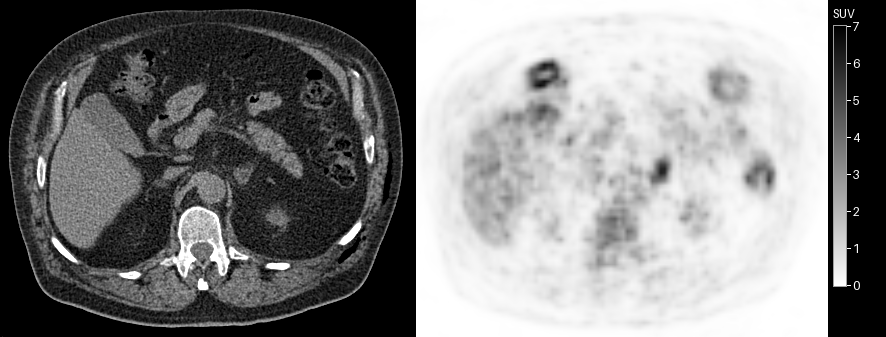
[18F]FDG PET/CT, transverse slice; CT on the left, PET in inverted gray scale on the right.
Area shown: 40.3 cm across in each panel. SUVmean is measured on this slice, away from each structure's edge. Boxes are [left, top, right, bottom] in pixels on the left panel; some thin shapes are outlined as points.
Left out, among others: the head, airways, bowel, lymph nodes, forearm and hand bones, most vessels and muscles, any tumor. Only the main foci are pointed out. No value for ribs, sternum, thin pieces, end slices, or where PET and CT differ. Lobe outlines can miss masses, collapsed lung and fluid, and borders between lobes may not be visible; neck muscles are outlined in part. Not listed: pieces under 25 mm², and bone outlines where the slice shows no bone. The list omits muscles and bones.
Abdomen.
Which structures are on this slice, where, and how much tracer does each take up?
Left adrenal [234, 167, 253, 183]: overlapped by the focus. The right adrenal is at [155, 179, 166, 186]. Gallbladder [81, 93, 139, 149]: mean SUV 2.0, similar to the liver. Left kidney at [266, 207, 288, 226]. Liver, [49, 109, 140, 248], mean SUV 2.1. Pancreas [247, 121, 302, 177] and [175, 109, 214, 137]: mean SUV 1.6, below the liver. Stomach with its contents [166, 84, 203, 117]: mean SUV 0.9, below the liver. Aorta [197, 172, 225, 203]: mean SUV 1.8, similar to the liver. IVC: [163, 167, 183, 178]. Portal or splenic vein at [174, 133, 199, 148] and [211, 126, 242, 137].
A focus of increased uptake lies at the edge of the left adrenal, at [236, 161, 251, 180]; SUV up to 6.1 here.
Further areas of uptake in the abdomen or pelvis: [115, 62, 142, 88], [120, 105, 132, 118] and [351, 171, 355, 183]; brightest of these: SUV up to 6.7 here.